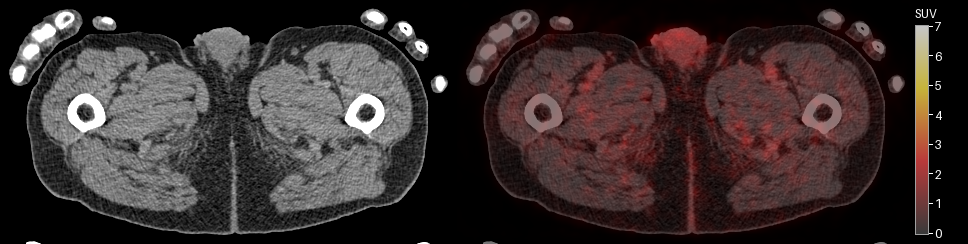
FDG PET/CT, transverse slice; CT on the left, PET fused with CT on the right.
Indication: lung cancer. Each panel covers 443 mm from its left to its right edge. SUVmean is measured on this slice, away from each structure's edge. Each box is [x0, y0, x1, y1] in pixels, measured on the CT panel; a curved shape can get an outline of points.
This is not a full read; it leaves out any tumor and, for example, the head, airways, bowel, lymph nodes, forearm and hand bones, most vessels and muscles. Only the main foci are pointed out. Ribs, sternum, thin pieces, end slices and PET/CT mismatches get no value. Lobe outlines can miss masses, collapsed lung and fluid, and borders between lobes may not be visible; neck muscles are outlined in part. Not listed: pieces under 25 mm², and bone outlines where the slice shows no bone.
Upper thighs.
Left gluteus maximus, [277, 145, 384, 208], SUVmean 0.6. The right gluteus maximus is at [71, 142, 191, 208], SUVmean 0.5. Left femur, [345, 94, 384, 133], SUVmean 0.6. The right femur is at [67, 93, 105, 132], SUVmean 0.5.